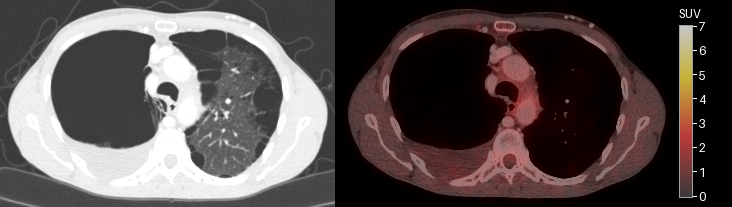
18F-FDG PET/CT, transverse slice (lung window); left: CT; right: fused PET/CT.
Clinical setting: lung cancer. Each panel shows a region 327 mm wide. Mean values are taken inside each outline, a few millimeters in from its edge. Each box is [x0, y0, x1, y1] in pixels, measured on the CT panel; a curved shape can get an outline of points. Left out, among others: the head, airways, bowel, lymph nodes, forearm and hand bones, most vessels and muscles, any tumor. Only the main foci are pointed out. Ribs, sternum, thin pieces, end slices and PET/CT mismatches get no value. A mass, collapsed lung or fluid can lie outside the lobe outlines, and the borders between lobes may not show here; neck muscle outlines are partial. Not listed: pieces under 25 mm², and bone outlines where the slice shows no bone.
Chest.
[{"structure": "lower lobe of the right lung", "location": "[77, 100, 156, 176]", "uptake": "mean SUV 0.6"}, {"structure": "upper lobe of the left lung", "location": "[169, 29, 282, 177]", "uptake": "mean SUV 0.3"}, {"structure": "upper lobe of the right lung", "location": "[51, 30, 165, 142]", "uptake": "mean SUV 0.1"}, {"structure": "aorta", "location": "[163, 55, 191, 82] and [177, 96, 197, 125]", "uptake": "mean SUV 1.2"}, {"structure": "left paraspinal muscles", "location": "[175, 175, 202, 192]", "uptake": "mean SUV 0.7"}, {"structure": "right paraspinal muscles", "location": "[138, 175, 167, 192]", "uptake": "mean SUV 0.8"}, {"structure": "left scapula", "location": "outline 306,116 309,118 309,123 299,132 294,146 280,162 258,179 262,172 274,165 293,144 298,122"}, {"structure": "right scapula", "location": "outline 28,114 33,114 36,117 39,131 46,146 59,159 70,163 72,168 62,163 45,148 38,132 28,124 26,119"}, {"structure": "sternum", "location": "[155, 21, 176, 31]"}, {"structure": "vertebrae (parts of two levels)", "location": "outline 180,138 183,141 182,160 199,180 179,169 172,169 178,162 174,152 168,152 162,158 168,171 158,171 150,179 141,180 157,162 154,148 157,140 163,149 176,146 and [166, 173, 174, 182]"}, {"structure": "right ribs", "location": "[60, 35, 82, 49] and [44, 76, 50, 100] and [52, 118, 63, 142] and outline 151,152 155,161 136,183 133,185 114,183 114,181 132,175 139,170 146,163 and [72, 155, 94, 177]"}, {"structure": "left ribs", "location": "[244, 36, 267, 52] and [283, 78, 288, 100] and [277, 115, 284, 134] and [260, 144, 271, 165] and outline 187,151 192,163 208,175 217,178 234,178 240,175 245,177 236,183 206,182 186,164 184,157"}]